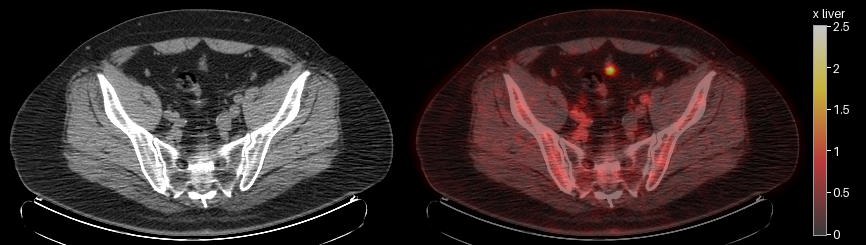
FDG PET/CT, axial view; left: CT; right: fused PET/CT.
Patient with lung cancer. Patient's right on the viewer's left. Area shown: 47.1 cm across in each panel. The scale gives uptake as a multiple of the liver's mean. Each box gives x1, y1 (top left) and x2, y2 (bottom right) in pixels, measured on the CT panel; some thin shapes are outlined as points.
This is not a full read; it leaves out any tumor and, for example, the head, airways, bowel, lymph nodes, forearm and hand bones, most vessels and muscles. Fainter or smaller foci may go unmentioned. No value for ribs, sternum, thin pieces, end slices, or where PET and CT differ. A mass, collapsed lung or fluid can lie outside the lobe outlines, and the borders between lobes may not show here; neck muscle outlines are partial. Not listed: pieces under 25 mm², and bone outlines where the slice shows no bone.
The slice passes through the pelvis.
On this slice:
Left iliac artery: x1=233 y1=95 x2=240 y2=102
Right iliac artery: x1=164 y1=110 x2=170 y2=117
Left iliac vein: x1=228 y1=104 x2=239 y2=117
Right iliac vein: x1=169 y1=112 x2=178 y2=121
Left deep back muscles: x1=214 y1=195 x2=226 y2=204
Right deep back muscles: x1=177 y1=195 x2=198 y2=206
Left gluteus maximus: outline 321,154 329,157 327,166 322,170 260,203 246,205 242,202 247,194 273,173; mean uptake 0.3 times the liver's
Right gluteus maximus: outline 69,152 129,175 155,192 167,203 168,208 150,207 81,175 69,165; mean uptake 0.3 times the liver's
Left gluteus medius: outline 327,84 335,91 333,139 311,152 272,168 265,168 267,156 312,116 320,91; mean uptake 0.3 times the liver's
Right gluteus medius: x1=67 y1=85 x2=137 y2=169; mean uptake 0.3 times the liver's
Left gluteus minimus: outline 311,79 317,80 321,86 308,117 293,131 279,136 279,131 296,116 301,104 303,86; mean uptake 0.3 times the liver's
Right gluteus minimus: outline 88,79 96,83 102,107 126,137 125,141 110,133 96,119 85,86; mean uptake 0.4 times the liver's
Left iliopsoas: x1=239 y1=66 x2=300 y2=129; mean uptake 0.3 times the liver's
Right iliopsoas: x1=105 y1=68 x2=159 y2=128; mean uptake 0.3 times the liver's
Left ilium: outline 306,71 308,74 303,82 295,116 272,136 256,177 247,189 242,190 241,170 248,138 277,114 293,84; mean uptake 0.6 times the liver's
Right ilium: outline 98,75 103,76 111,86 125,113 151,135 165,180 164,193 153,188 142,171 130,138 108,117; mean uptake 0.7 times the liver's
Sacrum: x1=154 y1=138 x2=248 y2=206; mean uptake 0.5 times the liver's